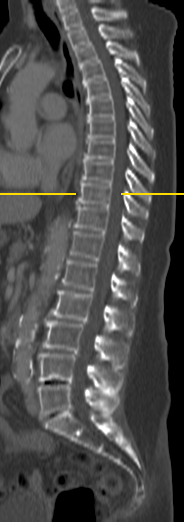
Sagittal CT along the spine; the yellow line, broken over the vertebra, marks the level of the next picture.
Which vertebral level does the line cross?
The line runs through the body of T10.
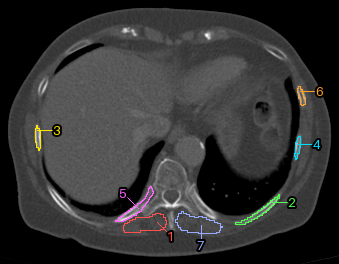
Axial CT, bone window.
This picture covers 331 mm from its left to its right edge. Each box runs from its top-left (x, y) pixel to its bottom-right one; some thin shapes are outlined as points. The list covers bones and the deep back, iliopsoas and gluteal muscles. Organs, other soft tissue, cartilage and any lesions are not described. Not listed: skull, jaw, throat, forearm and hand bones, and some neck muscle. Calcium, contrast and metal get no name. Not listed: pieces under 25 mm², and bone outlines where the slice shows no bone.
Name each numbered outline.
1: right deep back muscles
2: left 9th rib
3: right 8th rib
4: left 8th rib
5: right 10th rib
6: left 7th rib
7: left deep back muscles
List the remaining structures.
Part of T9: (167, 211) to (172, 227)
T10 vertebra: (143, 159) to (197, 215)
Left 6th rib: (266, 46) to (286, 59)
Left 10th rib: (190, 185) to (218, 219)
Right 6th rib: (66, 40) to (88, 55)
Right 7th rib: (38, 77) to (48, 96)
Right 9th rib: (49, 186) to (100, 225)